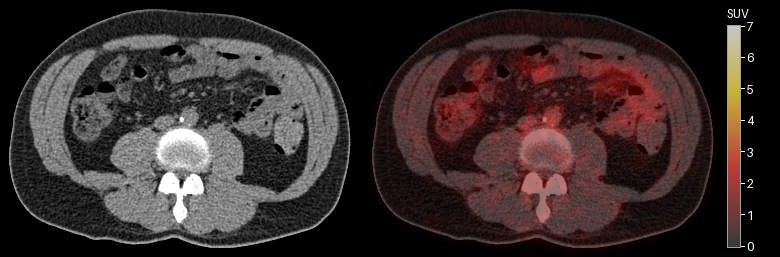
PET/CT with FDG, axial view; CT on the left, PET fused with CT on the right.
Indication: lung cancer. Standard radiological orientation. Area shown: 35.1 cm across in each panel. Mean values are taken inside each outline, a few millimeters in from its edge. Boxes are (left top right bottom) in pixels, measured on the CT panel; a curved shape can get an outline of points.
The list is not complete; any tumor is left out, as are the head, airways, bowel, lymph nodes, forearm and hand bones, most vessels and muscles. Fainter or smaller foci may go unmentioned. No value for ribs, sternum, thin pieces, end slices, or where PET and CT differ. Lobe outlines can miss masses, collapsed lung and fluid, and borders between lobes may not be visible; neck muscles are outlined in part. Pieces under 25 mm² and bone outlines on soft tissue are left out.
The slice passes through the abdomen.
| Structure | Location | Uptake |
|---|---|---|
| aorta | (180 108 197 124) | SUVmean about 1.9 |
| inferior vena cava | (155 116 174 129) | - |
| left deep back muscles | (187 185 251 230) | SUVmean about 0.6 |
| right deep back muscles | (107 185 171 229) | SUVmean about 0.6 |
| left psoas | (209 125 242 176) | SUVmean about 0.7 |
| right psoas | (114 128 156 173) | SUVmean about 0.7 |
| vertebrae (parts of two levels) | (161 130 204 146) and (158 173 172 190) and (191 175 203 192) and outline 171,178 177,179 177,187 181,191 188,178 197,190 195,194 188,192 181,195 186,215 178,221 173,214 178,193 165,192 | SUVmean about 1.0 |